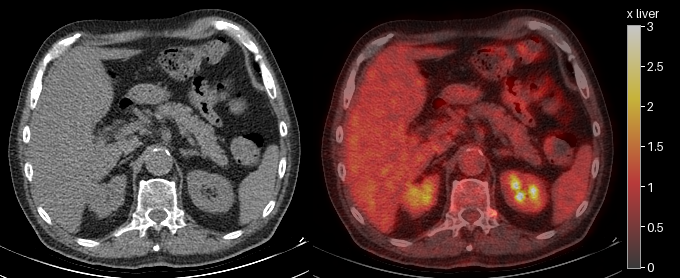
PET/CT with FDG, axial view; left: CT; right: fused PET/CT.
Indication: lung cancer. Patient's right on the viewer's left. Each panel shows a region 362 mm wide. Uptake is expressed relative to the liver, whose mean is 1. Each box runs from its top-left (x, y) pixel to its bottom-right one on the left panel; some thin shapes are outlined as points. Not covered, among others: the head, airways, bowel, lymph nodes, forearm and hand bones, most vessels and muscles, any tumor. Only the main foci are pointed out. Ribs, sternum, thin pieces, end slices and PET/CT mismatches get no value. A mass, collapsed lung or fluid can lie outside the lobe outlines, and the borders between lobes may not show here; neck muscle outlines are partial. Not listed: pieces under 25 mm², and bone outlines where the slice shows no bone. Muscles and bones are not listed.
The slice passes through the abdomen.
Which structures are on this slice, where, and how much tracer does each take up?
Anatomy and uptake:
- Left adrenal: (180, 148) to (202, 158)
- Right adrenal: (118, 156) to (130, 164)
- Left kidney: (187, 170) to (232, 213); about 1.4 x liver
- Right kidney: (87, 175) to (126, 216); about 1.6 x liver
- Liver: (30, 47) to (140, 232); here 1.0 times the whole liver's mean
- Pancreas: outline (167, 102) (188, 106) (191, 115) (197, 115) (205, 124) (211, 125) (216, 143) (223, 150) (227, 164) (219, 165) (201, 154) (201, 147) (194, 134) (187, 135) (183, 132) (175, 119) (157, 117) (155, 112) (158, 107); about 0.7 x liver
- Spleen: (239, 144) to (277, 224); about 0.9 x liver
- Stomach with its contents: (128, 84) to (171, 103); about 0.9 x liver
- Aorta: (145, 148) to (172, 174); about 0.9 x liver
- IVC: (122, 138) to (139, 154)
- Portal or splenic vein: (114, 121) to (141, 138) and (183, 133) to (194, 145) and (99, 137) to (104, 143)
Increased uptake in or close to the left kidney lies at (199, 179) to (211, 200) and (216, 186) to (224, 198); brightest of these: peak above the display maximum of 3 x liver.